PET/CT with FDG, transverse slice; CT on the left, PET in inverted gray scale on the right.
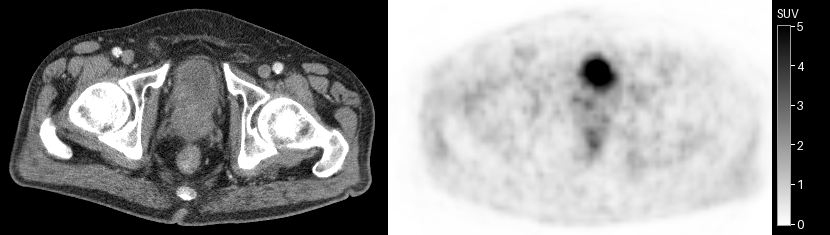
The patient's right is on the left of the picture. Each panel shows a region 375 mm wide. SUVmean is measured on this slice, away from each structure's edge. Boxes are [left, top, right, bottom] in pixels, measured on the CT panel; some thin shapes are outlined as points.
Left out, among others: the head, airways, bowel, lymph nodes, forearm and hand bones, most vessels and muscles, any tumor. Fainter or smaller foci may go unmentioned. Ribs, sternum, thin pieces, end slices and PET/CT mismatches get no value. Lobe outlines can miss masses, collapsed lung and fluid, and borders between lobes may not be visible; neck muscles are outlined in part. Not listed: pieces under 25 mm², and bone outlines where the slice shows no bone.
The slice passes through the pelvis.
Outlined structures:
- Urinary bladder: [172, 56, 220, 110]; peak above SUV 5, the top of the scale
- Left femoral artery: [273, 63, 283, 72]
- Right femoral artery: [111, 47, 121, 55]
- Left femoral vein: [258, 64, 271, 77]
- Right femoral vein: [122, 50, 134, 63]
- Left gluteus maximus: [207, 175, 352, 209]; SUVmean 0.6
- Right gluteus maximus: outline 30,150 53,163 104,167 146,181 163,195 163,203 160,206 144,205 92,186 31,177 24,169 25,156; SUVmean 0.6
- Left iliopsoas: [279, 75, 318, 114]; SUVmean 0.7
- Right iliopsoas: [84, 56, 112, 74]; SUVmean 0.8
- Left acetabulum, superior pubic ramus and ischium: outline 224,64 238,78 267,93 266,100 252,112 251,126 274,144 275,152 254,168 239,166 244,106 241,99 227,88; SUVmean 1.2
- Right acetabulum, superior pubic ramus and ischium: outline 164,64 169,64 169,68 163,83 148,89 144,95 140,159 127,159 99,139 105,132 126,126 135,114 135,101 119,85 119,79 154,72; SUVmean 0.9
- Coccyx or lowest sacrum: [178, 187, 195, 199]
- Left femur: [257, 97, 348, 176]; SUVmean 0.7
- Right femur: [66, 82, 129, 135] and [40, 119, 70, 157]; SUVmean 1.0
On PET there is increased uptake at [195, 59, 225, 87], in or next to the urinary bladder (peak above SUV 5, the top of the scale).